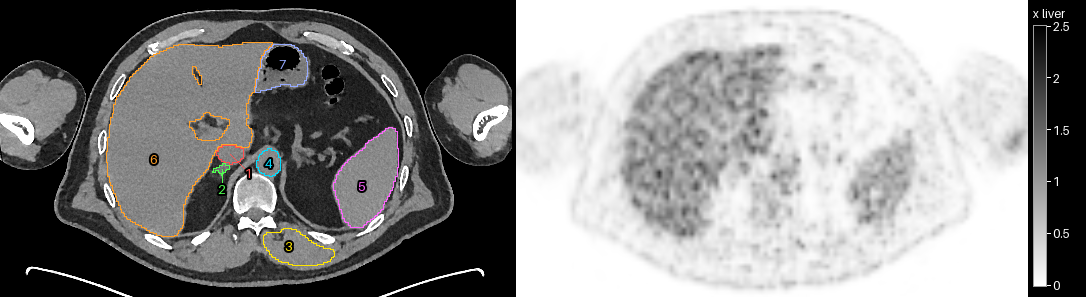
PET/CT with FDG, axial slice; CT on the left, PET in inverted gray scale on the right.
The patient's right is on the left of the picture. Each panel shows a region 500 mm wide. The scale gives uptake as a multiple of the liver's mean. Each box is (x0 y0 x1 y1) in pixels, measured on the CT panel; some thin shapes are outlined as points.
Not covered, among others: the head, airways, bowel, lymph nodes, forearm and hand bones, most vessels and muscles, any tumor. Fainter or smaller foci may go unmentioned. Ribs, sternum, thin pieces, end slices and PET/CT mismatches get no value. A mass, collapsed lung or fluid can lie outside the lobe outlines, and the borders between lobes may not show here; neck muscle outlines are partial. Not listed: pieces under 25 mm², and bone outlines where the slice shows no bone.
The slice passes through the abdomen.
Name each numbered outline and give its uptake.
1: inferior vena cava, mean uptake 0.8 times the liver's
2: right adrenal gland
3: left deep back muscles, mean uptake 0.3 times the liver's
4: aorta, mean uptake 0.6 times the liver's
5: spleen, mean uptake 0.8 times the liver's
6: liver, mean uptake on this slice 1.0 times the whole liver's mean
7: stomach, mean uptake 0.3 times the liver's
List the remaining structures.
Left adrenal gland: (292 151 307 166)
Portal and splenic vein: (201 127 221 139)
Right deep back muscles: (183 232 253 267); mean uptake 0.3 times the liver's
Left humerus: (473 104 509 141); mean uptake 0.1 times the liver's
Right humerus: (0 113 34 144); mean uptake 0.1 times the liver's
Vertebra: (233 173 277 212) and (236 217 275 236); mean uptake 0.5 times the liver's
Right ribs: (109 75 123 100) and (98 131 105 154) and (104 185 114 207) and (191 231 211 244) and (146 235 171 248)
Left ribs: (381 75 397 96) and (405 117 411 136) and (400 166 407 191) and (357 215 382 236) and (306 231 334 243)